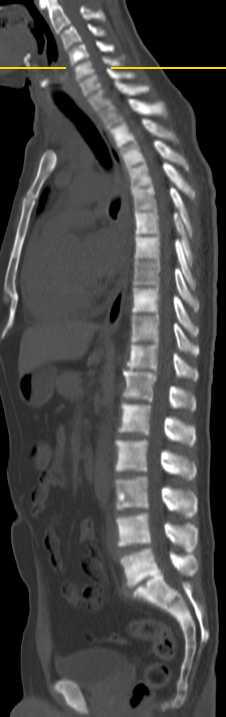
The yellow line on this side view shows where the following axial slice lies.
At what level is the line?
Level: C5.
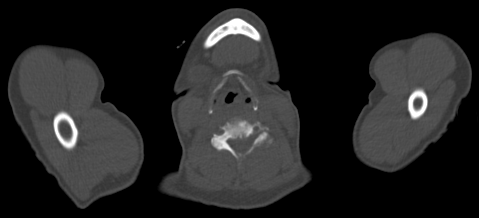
Transverse CT slice, bone window.
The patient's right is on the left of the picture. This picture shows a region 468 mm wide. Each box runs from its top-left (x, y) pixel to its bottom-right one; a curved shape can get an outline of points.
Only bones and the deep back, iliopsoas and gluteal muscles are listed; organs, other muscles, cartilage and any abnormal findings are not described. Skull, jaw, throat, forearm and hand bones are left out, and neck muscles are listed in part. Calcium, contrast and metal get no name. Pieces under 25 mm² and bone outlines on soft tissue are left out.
Labeled structures:
- C5 vertebra: outline (240, 121) (250, 124) (259, 122) (268, 129) (263, 132) (254, 126) (253, 132) (246, 137) (227, 138) (226, 145) (237, 157) (228, 149) (217, 149) (212, 145) (212, 136) (222, 135) (221, 127) (226, 122) (233, 124)
- Part of C6: (254, 132) to (268, 145)
- Left humerus: (408, 87) to (427, 120)
- Right humerus: (53, 110) to (78, 151)
- Left deep back muscles (part): (249, 159) to (268, 178)
- Right deep back muscles (part): (213, 165) to (230, 178)